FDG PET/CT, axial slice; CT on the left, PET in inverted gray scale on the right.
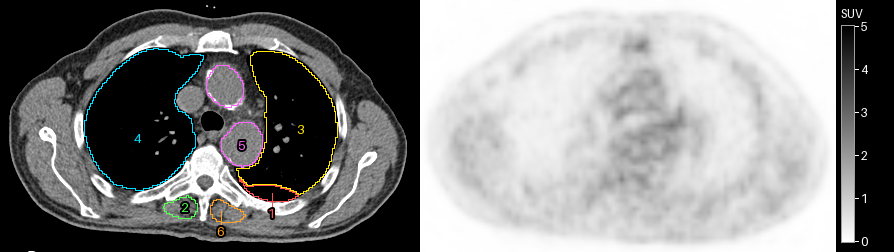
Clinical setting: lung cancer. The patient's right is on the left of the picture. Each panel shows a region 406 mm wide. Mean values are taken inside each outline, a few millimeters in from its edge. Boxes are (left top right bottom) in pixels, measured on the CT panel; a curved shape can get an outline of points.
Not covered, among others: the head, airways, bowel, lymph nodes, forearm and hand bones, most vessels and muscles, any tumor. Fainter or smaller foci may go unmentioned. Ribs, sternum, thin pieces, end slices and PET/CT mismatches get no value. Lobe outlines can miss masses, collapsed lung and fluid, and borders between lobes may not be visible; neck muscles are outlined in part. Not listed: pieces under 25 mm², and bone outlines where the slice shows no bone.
Chest.
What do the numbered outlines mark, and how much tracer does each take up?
1: left lower lobe
2: right deep back muscles, SUVmean about 0.9
3: left upper lobe, SUVmean about 0.5
4: right upper lobe, SUVmean about 0.5
5: aorta, SUVmean about 1.7
6: left deep back muscles, SUVmean about 1.1
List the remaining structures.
Left scapula: outline 367,152 374,152 376,157 360,170 353,192 337,209 326,215 318,226 311,226 311,223 332,211 350,192 359,161
Right scapula: outline 43,127 51,129 55,135 54,166 57,172 96,216 81,213 78,201 53,170 53,146 39,134
Sternum: (197 31 233 52)
Vertebrae (parts of two levels): outline 207,146 215,149 222,158 222,164 217,166 218,182 231,191 240,204 232,204 217,191 209,193 213,177 206,173 195,178 200,189 197,193 187,191 172,201 166,199 167,192 189,181 193,154 and (199 197 209 219); SUVmean about 1.5
Right ribs: (124 37 162 59) and (75 114 83 148) and outline 186,163 188,176 170,187 162,198 133,201 139,192 155,188 177,175 and (92 175 112 196)
Left ribs: (270 38 297 57) and (336 100 346 137) and (321 168 337 193) and outline 224,169 255,199 269,203 302,200 303,205 285,214 245,205 221,180